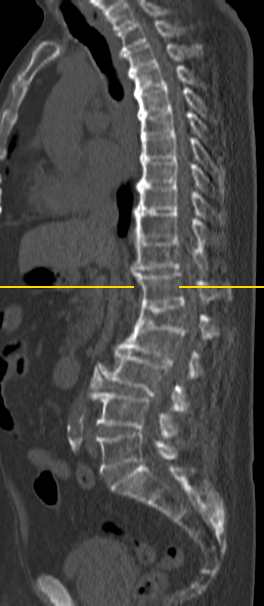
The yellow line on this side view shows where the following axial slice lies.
Level: T12.
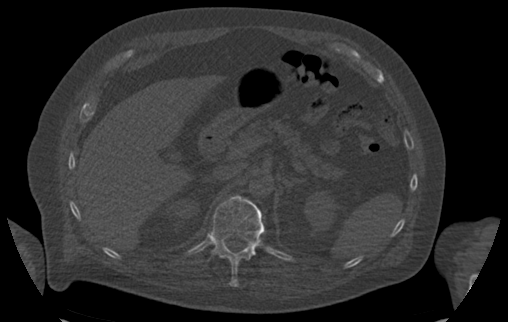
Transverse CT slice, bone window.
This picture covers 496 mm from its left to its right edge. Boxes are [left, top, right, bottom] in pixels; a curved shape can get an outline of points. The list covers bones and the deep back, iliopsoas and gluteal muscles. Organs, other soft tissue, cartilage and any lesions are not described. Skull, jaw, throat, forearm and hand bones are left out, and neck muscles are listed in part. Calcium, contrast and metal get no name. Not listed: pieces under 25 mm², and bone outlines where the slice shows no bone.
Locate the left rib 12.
At [265, 246, 294, 261].
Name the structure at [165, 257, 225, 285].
Right paraspinal muscles.
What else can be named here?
Left rib 11: [346, 255, 363, 267]
Right rib 10: [70, 200, 80, 217]
Right rib 9: [69, 152, 74, 168]
Right rib 12: [186, 238, 210, 254]
Left rib 9: [410, 174, 417, 190]
Right rib 8: [79, 97, 93, 120]
T12: [211, 196, 264, 287]
Right rib 11: [102, 248, 118, 257]
Left rib 10: [392, 218, 405, 236]
Left rib 8: [404, 129, 412, 148]
Left paraspinal muscles: [242, 262, 325, 297]